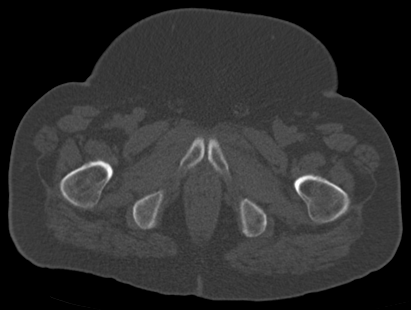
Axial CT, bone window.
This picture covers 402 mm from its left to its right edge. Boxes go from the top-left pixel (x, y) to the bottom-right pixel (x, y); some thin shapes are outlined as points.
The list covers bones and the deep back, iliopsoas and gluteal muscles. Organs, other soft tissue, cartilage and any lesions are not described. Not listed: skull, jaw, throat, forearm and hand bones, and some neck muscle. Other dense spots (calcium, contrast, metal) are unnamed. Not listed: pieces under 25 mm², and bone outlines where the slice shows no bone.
Pelvic level.
On this slice:
Left ischium: (236, 196) to (266, 237)
Left pubic bone: (207, 136) to (231, 184)
Right ischium: (133, 190) to (164, 229)
Right pubic bone: (178, 136) to (204, 177)
Left femur: (293, 173) to (349, 222)
Right femur: (59, 159) to (112, 208)
Left gluteus maximus: (228, 222) to (357, 274)
Right gluteus maximus: (48, 207) to (175, 257)
Left iliopsoas: (304, 153) to (323, 169)
Right iliopsoas: (87, 141) to (106, 155)